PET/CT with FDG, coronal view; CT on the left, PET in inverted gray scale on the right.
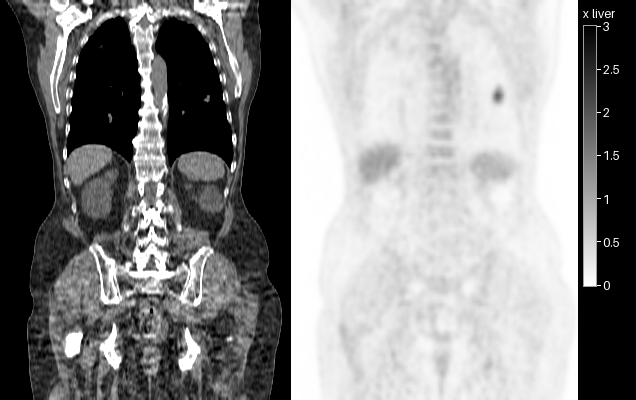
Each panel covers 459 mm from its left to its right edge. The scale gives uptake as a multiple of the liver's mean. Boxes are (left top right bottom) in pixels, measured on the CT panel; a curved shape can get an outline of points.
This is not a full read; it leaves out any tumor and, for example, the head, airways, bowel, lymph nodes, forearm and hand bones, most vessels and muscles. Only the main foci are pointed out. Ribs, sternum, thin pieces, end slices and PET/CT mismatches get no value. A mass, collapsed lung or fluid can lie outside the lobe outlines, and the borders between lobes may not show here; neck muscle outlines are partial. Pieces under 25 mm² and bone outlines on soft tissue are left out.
The plane lies in the back part of the trunk.
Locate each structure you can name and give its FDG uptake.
Outlined structures:
Left kidney: (186 184 189 186)
Right kidney: (82 169 116 205)
Liver: (68 144 111 183); mean uptake on this slice 1.0 times the whole liver's mean
Left lower lobe: (164 56 232 165); mean uptake 0.2 times the liver's
Right lower lobe: (67 56 140 161); mean uptake 0.2 times the liver's
Left upper lobe: (156 19 211 58); mean uptake 0.2 times the liver's
Right upper lobe: (77 19 134 83); mean uptake 0.3 times the liver's
Spleen: (178 153 224 180); mean uptake 0.8 times the liver's
Aorta: (152 56 168 115); mean uptake 0.7 times the liver's
Left deep back muscles: (168 231 181 249) and (149 0 164 8)
Right deep back muscles: (122 0 138 8)
Left gluteus maximus: (234 303 255 340) and (216 378 231 399); mean uptake 0.3 times the liver's
Right gluteus maximus: (52 300 58 311) and (56 328 59 333)
Left gluteus medius: (204 253 240 318); mean uptake 0.3 times the liver's
Right gluteus medius: (56 250 97 321); mean uptake 0.3 times the liver's
Right psoas: (129 184 134 199)
Left ilium: (183 247 212 305); mean uptake 0.5 times the liver's
Left hip bone: (179 328 200 371); mean uptake 0.3 times the liver's
Right ilium: (89 244 118 302); mean uptake 0.5 times the liver's
Right hip bone: (100 325 121 368); mean uptake 0.3 times the liver's
Sacrum: (113 266 189 299); mean uptake 0.4 times the liver's
Right clavicle: (82 0 91 5)
Right femur: (64 331 81 355)
Left humerus: (218 0 228 5)
Right humerus: (51 0 68 15)
Left scapula: outline 195,0 199,0 200,3 203,3 204,0 217,0 220,6 226,6 221,12 222,30 224,31 227,46 230,52 233,53 236,71 241,78 239,96 235,96 236,78 230,65 228,50 223,40 220,25 211,15 204,15 203,11 197,11 194,5; mean uptake 0.3 times the liver's
Right scapula: outline 68,6 76,6 83,16 88,6 91,9 91,18 86,18 85,21 76,24 69,31 63,65 56,87 59,103 58,111 56,111 51,93 51,72 53,71 57,52 58,37 59,34 63,33 63,28 57,24 56,16 63,16; mean uptake 0.5 times the liver's
Vertebrae (parts of 17 levels): (138 3 151 11) and (123 9 142 21) and (147 9 164 21) and (134 25 153 43) and (135 41 152 55) and (138 56 152 71) and (140 72 149 83) and (144 84 151 96) and (143 97 154 111) and (141 109 159 127) and (138 128 161 143) and (134 144 164 158) and (135 162 165 180) and (138 184 143 196) and (157 184 163 196) and (132 200 174 227) and (135 219 142 233) and (162 219 165 230) and (124 225 129 230) and (176 225 178 230) and (141 228 162 246) and outline 137,237 139,237 140,241 137,247 139,252 144,253 149,244 153,244 157,250 164,253 161,261 153,252 149,252 143,261 139,261 138,253 135,252 and (163 237 167 243) and (133 253 146 265) and (155 253 168 268) and (126 262 131 265); mean uptake 0.7 times the liver's
Right ribs: outline 115,9 121,9 122,15 114,15 113,18 105,18 104,21 100,21 99,24 97,24 101,16 105,16 106,12 114,12 and (130 25 132 30) and (81 37 87 46) and (72 56 77 65) and (70 72 74 80) and (67 91 71 99) and (67 106 70 115) and (66 125 69 136) and (63 147 66 158) and (64 178 67 186) and (72 206 74 211)
Left ribs: (165 9 189 15) and (198 25 205 33) and (209 44 215 52) and (215 59 219 68) and (220 75 224 83) and (223 91 227 102) and (227 112 231 121) and (232 134 235 146) and (231 162 235 171) and (225 187 227 196)
Focal uptake in the left lung field, in or next to the left lower lobe, at (204 94 209 99): peak uptake 1.8 times the liver's mean.